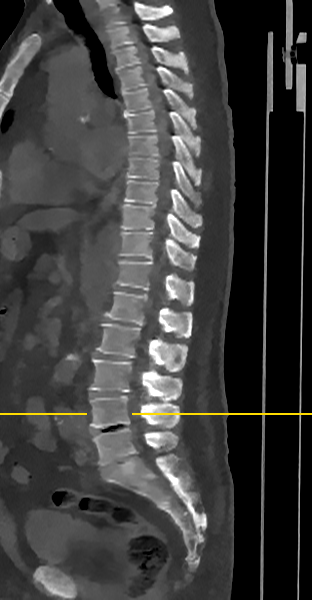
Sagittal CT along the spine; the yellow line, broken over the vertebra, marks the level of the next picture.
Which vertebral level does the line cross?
Level: L4.
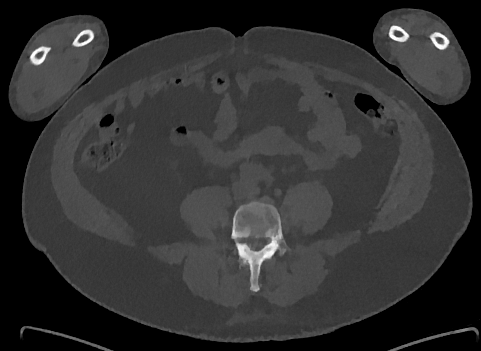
CT, axial slice, bone window.
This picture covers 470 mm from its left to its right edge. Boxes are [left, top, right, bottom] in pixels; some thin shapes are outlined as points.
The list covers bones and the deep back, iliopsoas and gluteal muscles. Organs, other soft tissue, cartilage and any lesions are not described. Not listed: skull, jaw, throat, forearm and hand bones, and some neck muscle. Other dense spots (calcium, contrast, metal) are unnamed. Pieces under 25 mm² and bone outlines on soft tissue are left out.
[{"structure": "L4 vertebra", "location": "[230, 201, 289, 291]"}, {"structure": "left deep back muscles", "location": "[263, 250, 326, 303]"}, {"structure": "right deep back muscles", "location": "[186, 253, 248, 303]"}, {"structure": "left psoas", "location": "[286, 183, 329, 231]"}, {"structure": "right psoas", "location": "[184, 187, 229, 235]"}]